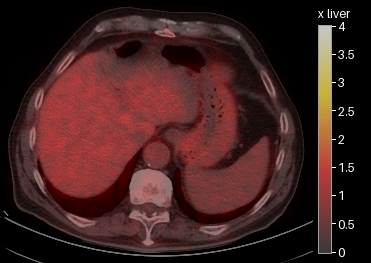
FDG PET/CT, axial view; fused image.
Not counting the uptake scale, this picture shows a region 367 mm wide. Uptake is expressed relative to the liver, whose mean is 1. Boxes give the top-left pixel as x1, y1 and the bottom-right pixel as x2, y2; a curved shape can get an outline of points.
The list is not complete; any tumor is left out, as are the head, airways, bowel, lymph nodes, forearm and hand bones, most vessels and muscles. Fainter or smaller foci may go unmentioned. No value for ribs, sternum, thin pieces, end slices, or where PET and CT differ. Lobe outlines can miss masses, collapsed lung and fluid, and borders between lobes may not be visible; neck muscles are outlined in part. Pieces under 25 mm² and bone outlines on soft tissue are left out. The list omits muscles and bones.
Lower chest and upper abdomen.
Outlined structures:
Liver: x1=38 y1=50 x2=198 y2=196; here 1.0 times the whole liver's mean
Left lower lobe: outline 176,170 179,173 181,196 198,213 225,214 253,203 243,213 226,221 196,221 181,208 176,198 173,190
Right lower lobe: outline 138,154 125,194 111,209 97,216 82,216 70,212 58,203 49,190 48,183 54,190 72,199 94,199 116,184 127,165; mean uptake 0.5 times the liver's
Spleen: x1=186 y1=137 x2=268 y2=212; mean uptake 0.7 times the liver's
Stomach: x1=161 y1=45 x2=236 y2=167; mean uptake 0.7 times the liver's
Aorta: x1=143 y1=142 x2=169 y2=168; mean uptake 0.8 times the liver's
Inferior vena cava: x1=139 y1=136 x2=146 y2=139